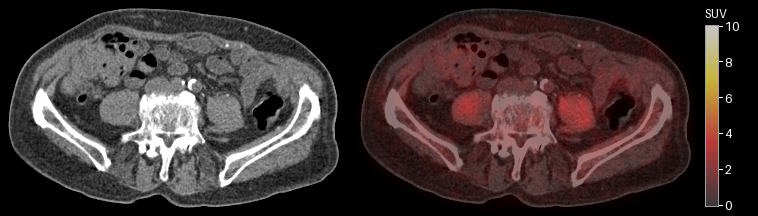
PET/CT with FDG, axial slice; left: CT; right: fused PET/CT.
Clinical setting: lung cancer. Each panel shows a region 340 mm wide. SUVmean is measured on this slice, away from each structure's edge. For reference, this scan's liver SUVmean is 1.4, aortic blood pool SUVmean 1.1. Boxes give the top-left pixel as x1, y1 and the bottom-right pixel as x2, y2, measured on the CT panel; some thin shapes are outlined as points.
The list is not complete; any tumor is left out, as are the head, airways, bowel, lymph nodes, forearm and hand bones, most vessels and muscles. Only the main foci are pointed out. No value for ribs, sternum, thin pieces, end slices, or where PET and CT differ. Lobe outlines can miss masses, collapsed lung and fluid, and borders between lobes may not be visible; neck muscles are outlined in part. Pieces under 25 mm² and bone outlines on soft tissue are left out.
The slice passes through the pelvis.
| Structure | Location | Uptake |
|---|---|---|
| left common iliac artery | x1=187 y1=79 x2=202 y2=92 | - |
| right common iliac artery | x1=170 y1=78 x2=183 y2=89 | - |
| left common iliac vein | x1=166 y1=85 x2=174 y2=89 | - |
| right common iliac vein | x1=149 y1=81 x2=162 y2=89 | - |
| left deep back muscles | x1=172 y1=156 x2=213 y2=194 | SUVmean 0.8 |
| right deep back muscles | x1=114 y1=151 x2=159 y2=189 | SUVmean 0.8 |
| left gluteus medius | outline 312,128 314,137 305,157 253,180 238,178 249,165 | SUVmean 0.8 |
| right gluteus medius | outline 46,130 76,145 85,153 88,163 50,143 44,137 | SUVmean 0.9 |
| left psoas | x1=207 y1=96 x2=240 y2=130 | SUVmean 2.8 |
| left iliacus | outline 291,116 286,126 273,137 245,149 240,149 240,145 253,141 258,136 282,124 | - |
| right psoas | x1=100 y1=90 x2=139 y2=124 | SUVmean 2.3 |
| left ilium | outline 303,82 316,93 319,105 317,117 311,121 310,127 300,137 250,161 221,186 220,173 230,155 256,147 289,126 297,112 | SUVmean 1.4 |
| right ilium | outline 38,88 46,91 57,114 73,130 105,148 109,161 106,171 98,169 76,144 51,127 41,126 35,121 32,102 | SUVmean 1.2 |
| vertebrae (parts of two levels) | x1=123 y1=93 x2=203 y2=180 and x1=149 y1=151 x2=156 y2=157 | SUVmean 1.5 |